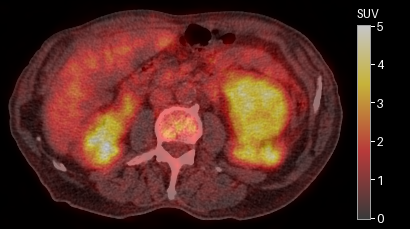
[18F]FDG PET/CT, axial view; PET fused with CT.
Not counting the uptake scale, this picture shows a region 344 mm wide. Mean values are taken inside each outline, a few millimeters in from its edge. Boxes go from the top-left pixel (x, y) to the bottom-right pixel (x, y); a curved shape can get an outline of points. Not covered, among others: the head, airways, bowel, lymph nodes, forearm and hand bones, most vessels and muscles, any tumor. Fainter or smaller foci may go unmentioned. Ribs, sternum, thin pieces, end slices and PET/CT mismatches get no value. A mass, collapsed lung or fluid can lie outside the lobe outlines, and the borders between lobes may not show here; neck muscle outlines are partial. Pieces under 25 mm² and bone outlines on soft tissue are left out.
Abdominal level.
| Structure | Location | Uptake |
|---|---|---|
| gallbladder | (87, 88) to (109, 101) | - |
| left kidney | (227, 136) to (286, 166) | SUVmean about 3.2 |
| right kidney | (71, 114) to (121, 166) | SUVmean about 3.3 |
| liver | (42, 28) to (177, 153) | SUVmean about 1.6 |
| pancreas | (153, 65) to (180, 84) | SUVmean about 1.6 |
| aorta | (176, 82) to (195, 101) | SUVmean about 1.3 |
| inferior vena cava | (150, 88) to (170, 106) | SUVmean about 1.5 |
| left deep back muscles | (179, 168) to (241, 209) | SUVmean about 0.7 |
| right deep back muscles | (102, 167) to (167, 204) | SUVmean about 0.7 |
| left psoas | (204, 114) to (223, 153) | SUVmean about 0.7 |
| right psoas | (131, 111) to (152, 147) | SUVmean about 0.6 |
| vertebra | outline (171, 107) (195, 109) (201, 120) (201, 135) (193, 142) (171, 139) (160, 143) (175, 159) (193, 152) (192, 163) (183, 164) (177, 173) (171, 198) (168, 195) (171, 168) (165, 161) (160, 161) (154, 153) (135, 164) (128, 163) (157, 148) (154, 124) (159, 115) | SUVmean about 2.0 |
| right rib | (53, 160) to (64, 170) | - |
| left rib | (315, 90) to (320, 107) | - |
On PET there is increased uptake at (267, 148) to (274, 158), in or next to the left kidney (peak SUV 4.4 in this picture). On PET there is increased uptake at (89, 127) to (113, 159), in or next to the right kidney (peak over SUV 5, where the scale ends).